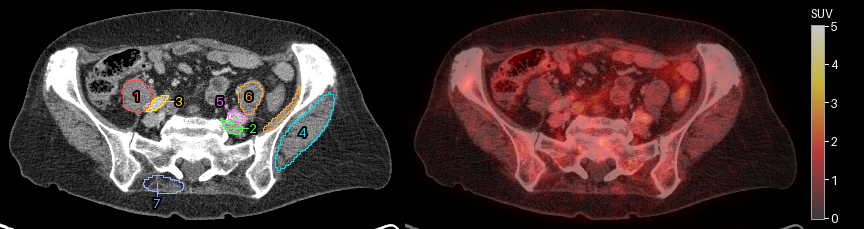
FDG PET/CT, axial slice; left: CT; right: fused PET/CT.
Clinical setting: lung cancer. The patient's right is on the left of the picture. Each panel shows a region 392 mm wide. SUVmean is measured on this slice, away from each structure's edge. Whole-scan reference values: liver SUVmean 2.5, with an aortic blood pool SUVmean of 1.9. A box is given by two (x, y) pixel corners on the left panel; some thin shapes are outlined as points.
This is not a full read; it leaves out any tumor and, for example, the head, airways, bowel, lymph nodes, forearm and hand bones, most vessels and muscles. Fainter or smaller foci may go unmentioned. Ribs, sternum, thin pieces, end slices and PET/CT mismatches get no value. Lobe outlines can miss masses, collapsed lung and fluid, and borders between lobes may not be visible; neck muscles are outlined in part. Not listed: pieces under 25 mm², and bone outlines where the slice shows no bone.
Pelvic level.
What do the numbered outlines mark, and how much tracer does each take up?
1: right psoas, SUVmean 1.0
2: left iliac vein
3: right iliac artery
4: left gluteus medius, SUVmean 0.9
5: left iliac artery
6: left psoas and iliacus, SUVmean 1.1
7: right deep back muscles, SUVmean 0.7
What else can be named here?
Right iliac vein: (143, 112)-(159, 127)
Left deep back muscles: (198, 180)-(242, 196); SUVmean 1.0
Right gluteus medius: outline (51, 98) (57, 98) (77, 112) (110, 152) (110, 164) (101, 164) (64, 136) (47, 107); SUVmean 0.8
Left ilium: outline (295, 43) (316, 46) (324, 52) (333, 68) (334, 81) (324, 93) (297, 111) (277, 135) (271, 154) (274, 182) (257, 198) (246, 176) (246, 171) (255, 161) (255, 140) (280, 125) (301, 96) (300, 62) (292, 50); SUVmean 1.1
Right ilium: outline (66, 48) (76, 49) (74, 76) (77, 93) (86, 108) (107, 128) (131, 134) (128, 151) (139, 163) (139, 171) (134, 174) (127, 190) (121, 190) (111, 178) (111, 149) (91, 118) (58, 96) (53, 88) (46, 90) (47, 65) (52, 55); SUVmean 1.3
Sacrum: (131, 132)-(253, 181); SUVmean 1.4
Vertebra: (163, 117)-(219, 130)